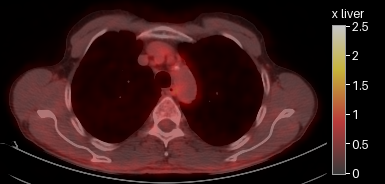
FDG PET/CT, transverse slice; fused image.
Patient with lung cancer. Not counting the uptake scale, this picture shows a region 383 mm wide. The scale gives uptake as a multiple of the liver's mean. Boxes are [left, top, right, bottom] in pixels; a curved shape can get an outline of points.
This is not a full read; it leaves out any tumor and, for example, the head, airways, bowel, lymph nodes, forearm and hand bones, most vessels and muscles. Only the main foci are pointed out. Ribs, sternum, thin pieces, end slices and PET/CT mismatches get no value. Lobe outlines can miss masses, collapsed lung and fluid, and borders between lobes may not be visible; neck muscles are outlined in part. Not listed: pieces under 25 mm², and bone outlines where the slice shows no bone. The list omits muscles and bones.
The slice passes through the chest.
Anatomy and uptake:
- Left lower lobe: [185, 114, 249, 145]; mean uptake 0.2 times the liver's
- Left upper lobe: [180, 36, 262, 123]; mean uptake 0.2 times the liver's
- Right upper lobe: [71, 32, 160, 141]; mean uptake 0.2 times the liver's
- Aorta: [174, 68, 196, 102]; mean uptake 0.6 times the liver's